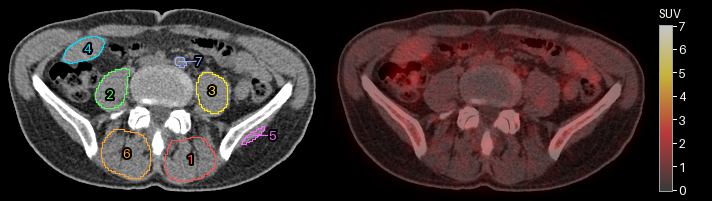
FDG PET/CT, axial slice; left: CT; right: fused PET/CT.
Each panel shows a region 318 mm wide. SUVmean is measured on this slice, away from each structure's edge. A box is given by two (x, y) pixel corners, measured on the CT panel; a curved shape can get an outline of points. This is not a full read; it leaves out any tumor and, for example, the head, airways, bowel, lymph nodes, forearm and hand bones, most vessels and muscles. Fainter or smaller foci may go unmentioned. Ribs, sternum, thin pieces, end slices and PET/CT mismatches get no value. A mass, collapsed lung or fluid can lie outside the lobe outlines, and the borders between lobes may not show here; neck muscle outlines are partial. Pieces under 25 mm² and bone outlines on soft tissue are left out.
Lower abdomen, at the iliac crests.
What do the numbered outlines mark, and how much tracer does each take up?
1: left deep back muscles, SUVmean 0.6
2: right psoas, SUVmean 0.7
3: left psoas, SUVmean 0.9
4: liver, SUVmean 1.4
5: left gluteus medius
6: right deep back muscles, SUVmean 0.7
7: left common iliac artery
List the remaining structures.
Right common iliac artery: (155, 51)-(164, 59)
Left common iliac vein: (159, 60)-(169, 64)
Right common iliac vein: (144, 58)-(152, 64)
Right gluteus medius: outline (47, 106) (52, 106) (72, 126) (73, 130) (77, 132) (78, 141) (71, 141) (50, 116)
Left ilium: outline (288, 82) (292, 85) (291, 94) (271, 114) (238, 138) (225, 161) (219, 153) (219, 146) (228, 131) (264, 108); SUVmean 1.3
Right ilium: outline (33, 74) (62, 103) (92, 126) (97, 151) (90, 158) (74, 126) (34, 88); SUVmean 1.3
Vertebrae (parts of two levels): (144, 98)-(152, 102) and (128, 106)-(147, 130) and (171, 109)-(190, 133) and (111, 111)-(123, 117) and (136, 115)-(147, 127) and (165, 117)-(178, 131) and (153, 134)-(161, 153)